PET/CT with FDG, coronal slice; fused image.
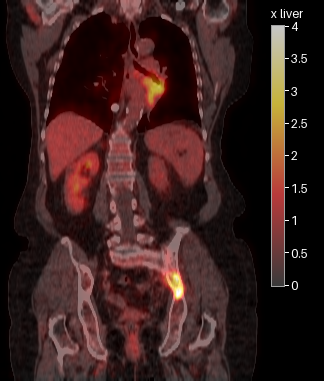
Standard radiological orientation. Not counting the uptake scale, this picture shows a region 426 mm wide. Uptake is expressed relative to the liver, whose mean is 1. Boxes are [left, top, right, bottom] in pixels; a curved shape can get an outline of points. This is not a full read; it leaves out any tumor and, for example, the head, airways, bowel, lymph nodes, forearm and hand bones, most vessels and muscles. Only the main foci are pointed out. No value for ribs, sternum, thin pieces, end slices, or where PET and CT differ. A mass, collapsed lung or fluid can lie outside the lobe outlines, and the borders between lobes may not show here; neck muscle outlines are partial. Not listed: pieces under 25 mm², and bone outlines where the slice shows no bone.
The plane lies in the back part of the trunk.
Left kidney [148, 156, 167, 189]: mean uptake 0.9 times the liver's. Right kidney, [64, 153, 98, 211], mean uptake 1.3 times the liver's. The liver is at [45, 112, 102, 180], here 1.1 times the whole liver's mean. The left lower lobe is at [138, 97, 200, 130], mean uptake 0.3 times the liver's. Right lower lobe [48, 62, 123, 130]: mean uptake 0.4 times the liver's. Left upper lobe [140, 19, 197, 108]: mean uptake 0.2 times the liver's. The right upper lobe is at [56, 12, 128, 77], mean uptake 0.2 times the liver's. Spleen, [144, 125, 203, 186], mean uptake 0.8 times the liver's. The aorta is at [125, 87, 143, 127] and [138, 37, 154, 55], mean uptake 0.7 times the liver's. Pulmonary artery, [144, 59, 157, 71], mean uptake 0.9 times the liver's. Left gluteus maximus: [218, 300, 222, 314]. Right gluteus maximus: [40, 300, 42, 308]. Left gluteus medius, [180, 234, 222, 311], mean uptake 0.3 times the liver's. Right gluteus medius [39, 244, 71, 318]: mean uptake 0.3 times the liver's. Left gluteus minimus: [188, 297, 194, 302]. Right gluteus minimus at [72, 281, 76, 299]. Left psoas at [137, 175, 150, 211]. Right psoas [95, 178, 106, 221]: mean uptake 0.3 times the liver's. Right iliacus at [75, 247, 92, 264]. The left ilium, acetabulum and ischium are at [159, 228, 189, 355], mean uptake 0.5 times the liver's away from the focus. Right hip bone, outline 62,237 68,237 74,258 81,262 82,265 86,265 86,268 91,272 93,283 89,299 96,315 100,343 107,353 105,358 96,358 95,355 89,352 86,334 78,318 78,272 71,261 69,250 61,243, mean uptake 0.5 times the liver's. Sacrum [111, 250, 163, 271]: mean uptake 0.7 times the liver's. The left clavicle is at [176, 3, 184, 8]. Right clavicle at [73, 0, 77, 2]. Left femur, [190, 315, 214, 349], mean uptake 0.2 times the liver's. Right femur [49, 315, 77, 368]: mean uptake 0.3 times the liver's. Left humerus, [203, 0, 228, 24], mean uptake 0.2 times the liver's. Right humerus at [35, 0, 52, 8]. Left scapula: [191, 3, 197, 8]. Right scapula [42, 0, 72, 24]: mean uptake 0.4 times the liver's. Vertebrae (parts of 9 levels) [120, 0, 140, 8] and [124, 9, 137, 18] and [112, 125, 127, 140] and [108, 141, 131, 155] and [106, 159, 134, 174] and [108, 178, 133, 196] and [110, 200, 115, 211] and [132, 200, 136, 208] and [107, 215, 120, 227] and [133, 215, 143, 224] and [107, 234, 119, 246] and [137, 234, 152, 243] and [117, 244, 137, 249]: mean uptake 0.8 times the liver's. Right ribs at [92, 6, 102, 15] and [119, 6, 125, 8] and [73, 22, 78, 30] and [64, 37, 68, 43] and [59, 50, 62, 58] and [54, 62, 58, 71] and [49, 78, 53, 83] and [47, 91, 51, 99] and [45, 109, 47, 118] and [41, 131, 44, 140] and [41, 153, 43, 161] and [43, 178, 45, 183]. Left ribs: [161, 16, 170, 21] and [182, 28, 188, 33] and [190, 41, 193, 46] and [193, 53, 196, 58] and [195, 66, 199, 71] and [197, 78, 201, 86] and [197, 94, 201, 99] and [199, 109, 202, 118] and [203, 131, 206, 140] and [206, 153, 209, 158] and [204, 175, 206, 180].
On PET there is increased uptake at [87, 162, 88, 168], in or next to the right kidney (peak uptake 2.0 times the liver's mean).
A focus of increased uptake lies in the left ilium, at [167, 272, 183, 299]; peak over 4 x liver, where the scale ends. A focus of increased uptake lies in the chest, left of the midline, next to the left upper lobe and the left lower lobe, at [141, 72, 165, 105]; peak uptake 3.0 times the liver's mean.